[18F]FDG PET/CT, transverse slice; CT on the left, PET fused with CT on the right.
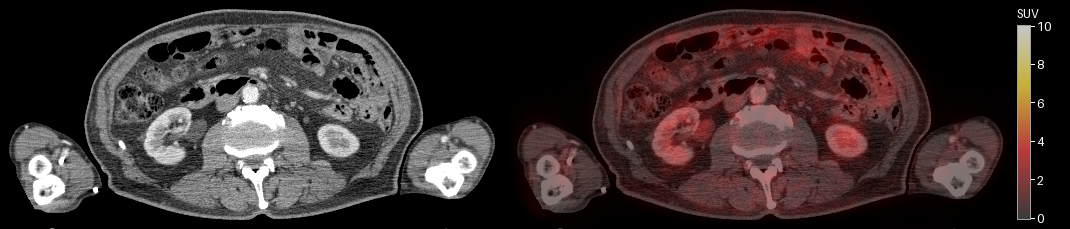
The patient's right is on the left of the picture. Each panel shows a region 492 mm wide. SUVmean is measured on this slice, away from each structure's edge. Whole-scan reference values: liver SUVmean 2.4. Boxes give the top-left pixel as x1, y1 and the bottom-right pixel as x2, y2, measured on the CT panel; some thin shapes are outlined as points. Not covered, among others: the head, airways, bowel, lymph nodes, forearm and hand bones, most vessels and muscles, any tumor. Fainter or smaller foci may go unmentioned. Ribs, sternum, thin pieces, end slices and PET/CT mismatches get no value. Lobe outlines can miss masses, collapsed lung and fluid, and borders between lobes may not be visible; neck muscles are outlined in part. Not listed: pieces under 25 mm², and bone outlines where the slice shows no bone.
Abdominal level.
Left kidney, x1=318 y1=125 x2=359 y2=157, SUVmean about 2.6, similar to the liver. Right kidney, x1=144 y1=108 x2=191 y2=164, SUVmean about 2.4, similar to the liver. Aorta, x1=241 y1=86 x2=258 y2=102, SUVmean about 1.6, below the liver. Inferior vena cava, x1=216 y1=94 x2=237 y2=111, SUVmean about 1.7, below the liver. Left deep back muscles x1=266 y1=169 x2=337 y2=205: SUVmean about 0.9. The right deep back muscles are at x1=178 y1=177 x2=255 y2=208, SUVmean about 1.1. Left psoas, x1=283 y1=117 x2=308 y2=159, SUVmean about 0.7. Right psoas, x1=203 y1=125 x2=225 y2=168, SUVmean about 0.8. The vertebrae (parts of two levels) are at x1=229 y1=105 x2=283 y2=125 and x1=226 y1=146 x2=275 y2=156 and x1=264 y1=162 x2=274 y2=170 and outline 264,166 268,168 268,173 262,178 262,196 266,207 261,208 255,185 249,177 244,176 243,169 257,172.